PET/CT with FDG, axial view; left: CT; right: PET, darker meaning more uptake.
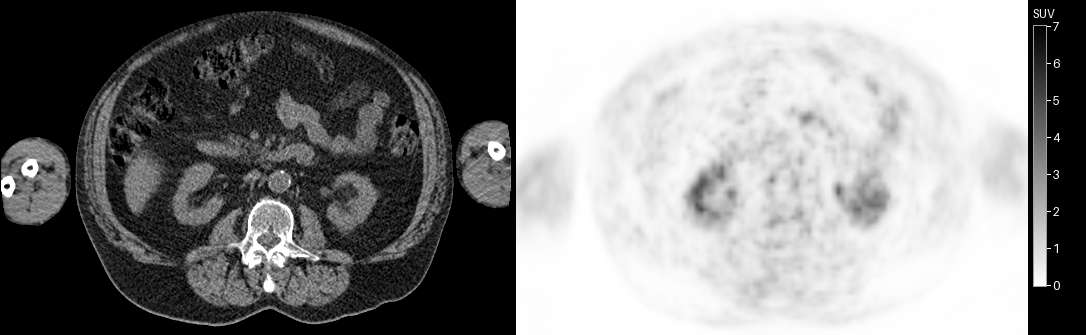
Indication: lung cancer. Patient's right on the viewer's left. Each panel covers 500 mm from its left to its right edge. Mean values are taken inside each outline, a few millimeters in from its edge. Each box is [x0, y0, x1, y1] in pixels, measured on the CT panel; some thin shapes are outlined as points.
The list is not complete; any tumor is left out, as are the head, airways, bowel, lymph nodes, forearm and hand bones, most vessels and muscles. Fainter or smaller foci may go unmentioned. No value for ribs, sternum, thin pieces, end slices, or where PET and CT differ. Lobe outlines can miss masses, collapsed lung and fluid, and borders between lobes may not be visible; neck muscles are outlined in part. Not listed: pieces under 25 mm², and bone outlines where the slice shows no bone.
Abdominal level.
| Structure | Location | Uptake |
|---|---|---|
| left kidney | [328, 171, 376, 229] | SUVmean 2.5 |
| right kidney | [172, 162, 222, 224] | SUVmean 3.1 |
| liver | [124, 156, 160, 213] | - |
| pancreas | [228, 136, 257, 155] | SUVmean 1.2 |
| aorta | [268, 170, 290, 192] | SUVmean 1.6 |
| inferior vena cava | [243, 170, 260, 181] | - |
| left deep back muscles | [277, 261, 344, 303] | SUVmean 0.7 |
| right deep back muscles | [191, 258, 259, 303] | SUVmean 0.9 |
| left psoas | [300, 207, 323, 247] | SUVmean 0.9 |
| right psoas | [211, 211, 236, 244] | SUVmean 0.8 |
| vertebrae (parts of two levels) | [229, 201, 317, 263] and [249, 254, 260, 266] and [272, 254, 282, 266] and [263, 276, 273, 290] | SUVmean 1.5 |
On PET there is increased uptake at [177, 179, 190, 199] and [180, 202, 187, 211], in or next to the right kidney (highest among them: peak SUV 5.0 in this picture).